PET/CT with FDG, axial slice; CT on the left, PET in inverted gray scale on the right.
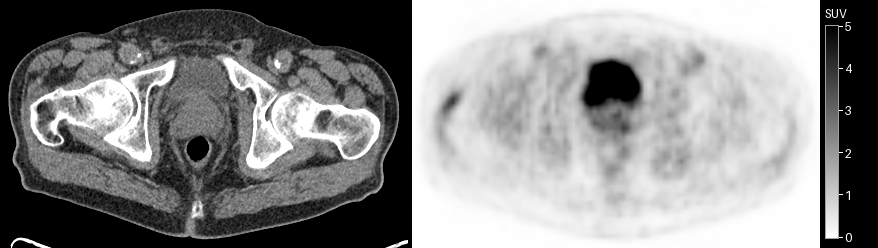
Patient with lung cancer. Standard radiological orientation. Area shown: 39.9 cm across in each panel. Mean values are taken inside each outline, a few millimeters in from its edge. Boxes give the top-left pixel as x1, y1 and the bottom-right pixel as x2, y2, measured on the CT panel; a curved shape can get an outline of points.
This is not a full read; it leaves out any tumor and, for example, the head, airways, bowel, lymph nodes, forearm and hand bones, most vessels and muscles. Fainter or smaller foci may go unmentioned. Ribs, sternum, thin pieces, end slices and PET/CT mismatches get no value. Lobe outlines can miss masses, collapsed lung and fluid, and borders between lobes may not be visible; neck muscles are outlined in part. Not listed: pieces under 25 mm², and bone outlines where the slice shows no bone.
Pelvis.
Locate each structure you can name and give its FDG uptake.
Bladder x1=169 y1=59 x2=227 y2=102: peak above the display maximum of SUV 5. Left femoral artery at x1=275 y1=53 x2=291 y2=69. Right femoral artery x1=119 y1=45 x2=138 y2=63: mean SUV 2.0. Left femoral vein: x1=267 y1=61 x2=278 y2=72. Right femoral vein at x1=135 y1=55 x2=141 y2=61. Left gluteus maximus, x1=216 y1=162 x2=369 y2=215, mean SUV 0.7. The right gluteus maximus is at outline 33,145 94,159 119,172 138,176 171,193 174,204 164,211 94,186 48,177 30,158, mean SUV 0.7. Left iliopsoas muscle, x1=299 y1=68 x2=334 y2=98, mean SUV 1.0. The right iliopsoas muscle is at x1=82 y1=52 x2=115 y2=71, mean SUV 1.0. Left acetabulum, superior pubic ramus and ischium outline 216,56 234,59 275,90 264,118 272,124 274,122 292,147 260,169 247,163 256,95 249,87 236,87: mean SUV 1.4. Right pelvic bone around the acetabulum, outline 172,59 175,59 174,75 166,83 153,87 147,96 146,126 151,157 141,161 104,138 138,112 135,95 119,82 125,76 160,67, mean SUV 1.5. Coccyx or lowest sacrum at x1=192 y1=201 x2=201 y2=215. Left femur, x1=271 y1=92 x2=379 y2=159, mean SUV 0.8. Right femur, x1=29 y1=78 x2=132 y2=145, mean SUV 1.4.